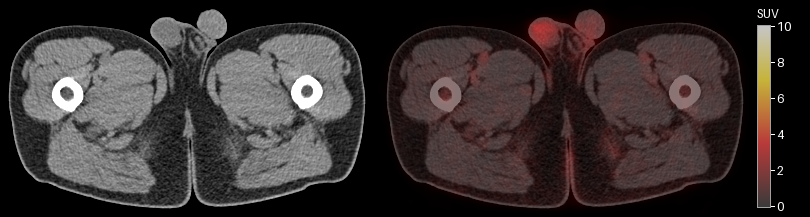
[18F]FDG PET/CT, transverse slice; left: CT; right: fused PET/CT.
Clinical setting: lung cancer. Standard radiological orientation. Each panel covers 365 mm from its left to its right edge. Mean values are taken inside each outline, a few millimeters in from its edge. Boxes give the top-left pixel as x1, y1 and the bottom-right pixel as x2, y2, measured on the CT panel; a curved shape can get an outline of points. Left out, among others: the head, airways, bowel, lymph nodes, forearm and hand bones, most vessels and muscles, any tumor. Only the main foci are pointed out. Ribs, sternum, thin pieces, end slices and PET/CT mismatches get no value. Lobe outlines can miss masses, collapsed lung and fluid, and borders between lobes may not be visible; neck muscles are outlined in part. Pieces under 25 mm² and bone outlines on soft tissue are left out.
Level of the upper thighs, below the pelvic bones.
Anatomy and uptake:
Left gluteus maximus: x1=242 y1=126 x2=324 y2=183; SUVmean about 0.5
Right gluteus maximus: x1=51 y1=131 x2=149 y2=190; SUVmean about 0.5
Left femur: x1=291 y1=75 x2=321 y2=108; SUVmean about 0.8
Right femur: x1=52 y1=77 x2=82 y2=111; SUVmean about 0.8